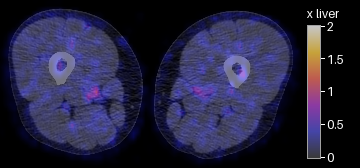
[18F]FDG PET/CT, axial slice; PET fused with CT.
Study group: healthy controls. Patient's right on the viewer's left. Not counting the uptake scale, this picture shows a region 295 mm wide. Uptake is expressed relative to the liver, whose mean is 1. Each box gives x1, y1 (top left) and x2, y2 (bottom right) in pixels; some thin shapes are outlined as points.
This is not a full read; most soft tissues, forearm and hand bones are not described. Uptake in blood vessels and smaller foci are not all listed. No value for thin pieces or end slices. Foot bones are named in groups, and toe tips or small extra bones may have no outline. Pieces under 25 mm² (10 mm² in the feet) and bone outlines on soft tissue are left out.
The slice passes through the thighs.
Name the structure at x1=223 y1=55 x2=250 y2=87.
Left femur, mean uptake 0.3 times the liver's.
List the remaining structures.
Right femur: x1=48 y1=51 x2=74 y2=84; mean uptake 0.3 times the liver's